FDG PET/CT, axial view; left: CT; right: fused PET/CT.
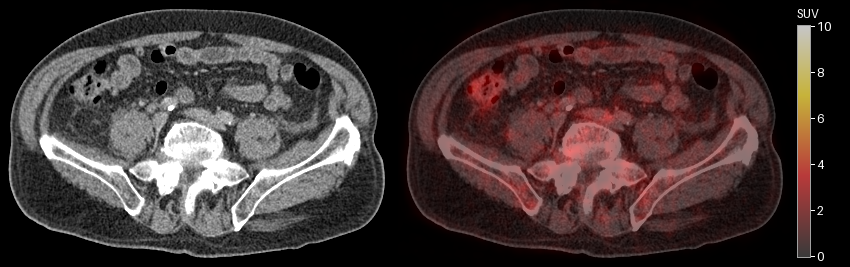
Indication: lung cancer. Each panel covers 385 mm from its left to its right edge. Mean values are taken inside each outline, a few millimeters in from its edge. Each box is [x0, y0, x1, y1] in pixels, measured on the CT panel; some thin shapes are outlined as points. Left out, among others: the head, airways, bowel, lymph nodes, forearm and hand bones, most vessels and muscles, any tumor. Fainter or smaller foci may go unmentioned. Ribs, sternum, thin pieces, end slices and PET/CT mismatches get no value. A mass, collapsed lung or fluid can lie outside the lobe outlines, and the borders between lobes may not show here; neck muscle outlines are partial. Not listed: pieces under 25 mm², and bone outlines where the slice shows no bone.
Pelvis.
Left iliac artery: [217, 111, 235, 125]. Right iliac artery: [161, 97, 176, 110]. Left iliac vein [188, 109, 224, 131]: SUVmean about 2.3. The right common iliac vein is at [151, 112, 167, 128]. Left deep back muscles, [194, 198, 227, 234], SUVmean about 1.1. Right deep back muscles [145, 194, 181, 231]: SUVmean about 0.9. Left gluteus maximus [257, 214, 300, 230]: SUVmean about 0.8. Left gluteus medius, [262, 161, 346, 211], SUVmean about 0.8. Right gluteus medius outline 54,161 106,184 115,194 116,202 105,202 68,182 53,170 51,164: SUVmean about 1.0. Left iliopsoas, [236, 118, 329, 166], SUVmean about 1.2. The right psoas is at [111, 111, 150, 153], SUVmean about 1.2. Right iliacus at [71, 143, 115, 162]. Left ilium outline 341,115 347,115 358,131 360,145 353,152 352,160 349,163 344,160 325,163 285,180 265,194 246,222 234,230 231,208 257,174 264,169 286,169 306,160 321,148 330,136 336,118: SUVmean about 1.4. Right ilium, outline 42,134 53,135 77,154 97,163 121,167 136,193 143,198 140,213 135,216 128,213 116,192 103,180 63,160 48,157 40,146, SUVmean about 1.6. Sacrum, [187, 157, 249, 203] and [130, 160, 184, 185], SUVmean about 1.7. Vertebra [162, 123, 221, 156]: SUVmean about 2.2.